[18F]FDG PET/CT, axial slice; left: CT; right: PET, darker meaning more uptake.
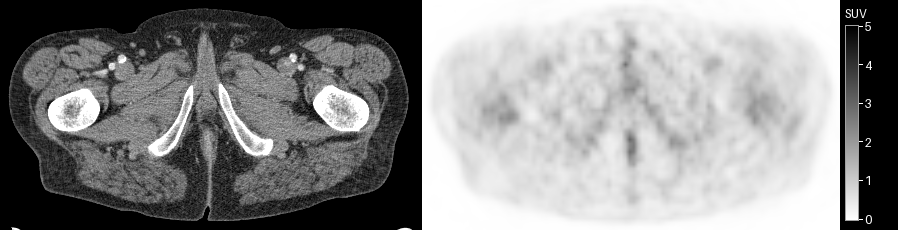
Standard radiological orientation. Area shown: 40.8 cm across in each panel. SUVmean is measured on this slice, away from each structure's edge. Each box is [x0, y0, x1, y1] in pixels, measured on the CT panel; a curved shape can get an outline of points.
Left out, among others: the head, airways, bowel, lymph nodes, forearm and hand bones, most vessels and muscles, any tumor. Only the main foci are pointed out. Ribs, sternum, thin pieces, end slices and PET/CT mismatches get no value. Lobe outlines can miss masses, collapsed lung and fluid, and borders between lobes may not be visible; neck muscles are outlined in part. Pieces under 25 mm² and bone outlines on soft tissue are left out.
Pelvis.
Outlined structures:
- Left gluteus maximus: [236, 143, 364, 202]; SUVmean about 0.6
- Right gluteus maximus: [68, 143, 184, 201]; SUVmean about 0.6
- Left iliopsoas: [308, 69, 330, 88]; SUVmean about 1.1
- Right iliopsoas: [88, 80, 104, 93]
- Left inferior pubic (ischiopubic) ramus and ischium: outline 219,83 226,89 233,110 246,127 259,137 272,138 269,153 254,156 237,141 220,105; SUVmean about 1.6
- Right inferior pubic (ischiopubic) ramus and ischium: outline 191,85 192,104 175,145 161,156 148,153 147,145 173,125 185,92; SUVmean about 1.5
- Left femur: [313, 85, 369, 131]; SUVmean about 1.5
- Right femur: [48, 88, 99, 131]; SUVmean about 1.5